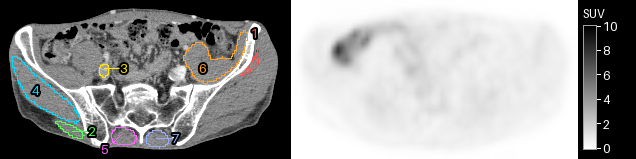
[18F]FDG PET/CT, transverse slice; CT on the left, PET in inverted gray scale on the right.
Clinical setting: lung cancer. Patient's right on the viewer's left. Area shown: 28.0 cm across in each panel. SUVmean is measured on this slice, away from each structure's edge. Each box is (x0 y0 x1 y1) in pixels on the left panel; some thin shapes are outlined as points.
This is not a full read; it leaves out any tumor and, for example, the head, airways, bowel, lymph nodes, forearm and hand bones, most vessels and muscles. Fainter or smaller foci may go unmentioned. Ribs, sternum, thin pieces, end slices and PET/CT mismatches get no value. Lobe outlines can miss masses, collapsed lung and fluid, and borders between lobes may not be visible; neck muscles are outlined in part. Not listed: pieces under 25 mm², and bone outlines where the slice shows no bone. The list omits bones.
Pelvis.
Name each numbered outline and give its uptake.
1: left gluteus minimus
2: right gluteus maximus
3: right iliac vein
4: right gluteus medius, SUVmean about 0.7
5: right deep back muscles, SUVmean about 0.6
6: left iliopsoas, SUVmean about 0.7
7: left deep back muscles, SUVmean about 0.6
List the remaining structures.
Right iliac artery: (103 53 108 58)
Left iliac vein: (171 67 185 80)
Left gluteus maximus: outline 237,113 244,115 241,120 212,132 207,137 197,138 197,133 203,125; SUVmean about 0.6
Left gluteus medius: outline 265,44 273,53 273,71 264,91 241,106 203,121 208,105 228,85 247,75 259,63 260,50; SUVmean about 0.7
Right iliopsoas: (38 42 101 86); SUVmean about 0.7
There is also increased uptake at (41 33 66 63) and (69 35 77 45) (brightest of these: peak SUV 7.8 in this picture), outside the named organs.